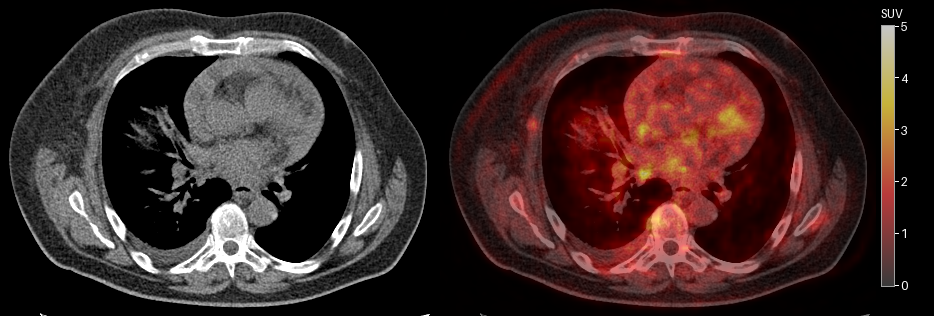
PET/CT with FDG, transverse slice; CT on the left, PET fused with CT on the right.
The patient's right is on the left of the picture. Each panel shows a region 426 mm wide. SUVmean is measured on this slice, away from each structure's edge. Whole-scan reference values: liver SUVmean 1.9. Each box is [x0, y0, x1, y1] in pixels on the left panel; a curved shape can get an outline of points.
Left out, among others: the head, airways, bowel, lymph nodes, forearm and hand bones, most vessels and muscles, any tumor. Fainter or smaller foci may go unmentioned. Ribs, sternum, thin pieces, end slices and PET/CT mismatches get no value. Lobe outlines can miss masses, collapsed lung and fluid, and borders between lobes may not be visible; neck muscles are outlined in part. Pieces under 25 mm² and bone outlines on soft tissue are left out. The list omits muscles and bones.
Thoracic level.
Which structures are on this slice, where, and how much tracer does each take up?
Structures:
Lower lobe of the left lung: [256, 190, 347, 261] and [263, 191, 279, 206]; mean SUV 0.5, well below the liver
Lower lobe of the right lung: [106, 168, 230, 247]; mean SUV 0.6, well below the liver
Middle lobe of the right lung: [103, 57, 204, 181] and [160, 140, 174, 151] and [178, 149, 186, 163]; mean SUV 0.4, well below the liver
Upper lobe of the left lung: [282, 53, 353, 200]; mean SUV 0.5, well below the liver
Upper lobe of the right lung: [196, 56, 215, 66]
Heart muscle: [263, 96, 312, 144]; mean SUV 2.7, above the liver
Left atrium: [211, 141, 266, 178]; mean SUV 2.1, similar to the liver
Right atrium: [182, 79, 209, 130]; mean SUV 1.8, similar to the liver
Right ventricle: [228, 81, 279, 116]; mean SUV 1.4, below the liver
Aorta: [205, 99, 242, 133] and [248, 196, 276, 226]; mean SUV 1.5, below the liver
A focus of increased uptake lies in the chest, right of the midline, next to the spine and the lower lobe of the right lung, at [207, 217, 211, 229]; SUV up to 2.9 here. Uptake next to a vertebra can come from degenerative change or muscle, though infection, inflammation or a tumor can look alike.